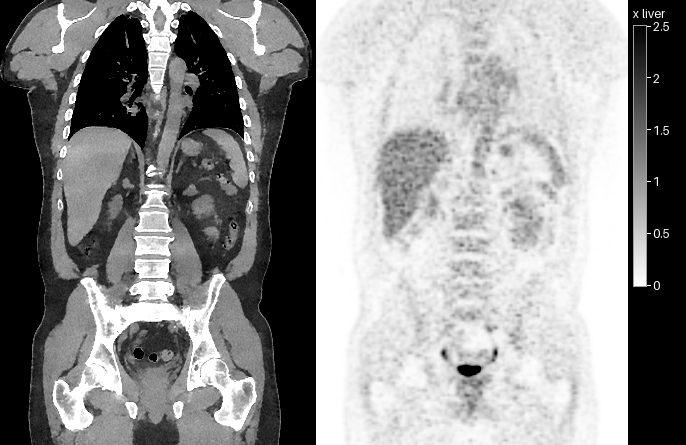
18F-FDG PET/CT, coronal slice; CT on the left, PET in inverted gray scale on the right.
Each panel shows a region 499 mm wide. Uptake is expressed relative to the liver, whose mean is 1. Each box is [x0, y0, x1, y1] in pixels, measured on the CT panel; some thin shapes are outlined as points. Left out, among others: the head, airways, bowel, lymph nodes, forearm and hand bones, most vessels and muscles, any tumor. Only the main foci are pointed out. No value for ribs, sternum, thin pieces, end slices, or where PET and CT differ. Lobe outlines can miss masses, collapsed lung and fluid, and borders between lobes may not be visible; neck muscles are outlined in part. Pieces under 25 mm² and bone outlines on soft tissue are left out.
The plane lies in the middle of the trunk.
Left adrenal gland at [175, 157, 182, 171]. The right adrenal gland is at [131, 147, 134, 156]. The urinary bladder is at [147, 367, 164, 373]. Left kidney: [192, 195, 213, 218]. Right kidney at [108, 194, 121, 216]. Liver, [63, 125, 130, 244], here 1.1 times the whole liver's mean. Left lower lobe, [180, 97, 243, 136], mean uptake 0.3 times the liver's. Right lower lobe, [68, 97, 146, 146] and [140, 71, 146, 81] and [119, 89, 125, 95], mean uptake 0.3 times the liver's. Right middle lobe, [75, 90, 118, 106], mean uptake 0.2 times the liver's. The left upper lobe is at [174, 10, 242, 115], mean uptake 0.3 times the liver's. The right upper lobe is at [77, 14, 146, 91], mean uptake 0.2 times the liver's. Spleen, outline 208,127 219,127 228,132 237,141 246,166 247,183 245,185 240,186 235,183 233,179 234,170 231,168 229,157 225,156 225,150 203,131, mean uptake 0.8 times the liver's. Stomach, [182, 139, 200, 154], mean uptake 0.7 times the liver's. Aorta [157, 56, 185, 168]: mean uptake 0.8 times the liver's. The portal and splenic vein is at [204, 162, 213, 168]. Pulmonary artery at [185, 75, 196, 83]. Left gluteus maximus: [253, 336, 259, 363]. Right gluteus maximus: [46, 355, 53, 371] and [60, 437, 68, 444] and [56, 325, 59, 328]. Left gluteus medius [214, 285, 259, 373]: mean uptake 0.3 times the liver's. Right gluteus medius [48, 285, 88, 380]: mean uptake 0.3 times the liver's. Left gluteus minimus outline 213,320 238,373 233,373 227,362 218,353 218,347 214,343 211,334: mean uptake 0.3 times the liver's. Right gluteus minimus, outline 91,325 93,325 91,350 78,373 65,378 77,364 80,349, mean uptake 0.3 times the liver's. Left psoas, [171, 220, 203, 301], mean uptake 0.2 times the liver's. The right psoas is at [108, 217, 134, 283], mean uptake 0.2 times the liver's. Right iliopsoas at [103, 287, 116, 296]. The left ilium and acetabulum are at [187, 274, 224, 390], mean uptake 0.4 times the liver's. Left inferior pubic (ischiopubic) ramus and ischium, [172, 401, 182, 418], mean uptake 0.4 times the liver's. Right ilium and acetabulum, [80, 277, 120, 394], mean uptake 0.4 times the liver's. The right inferior pubic (ischiopubic) ramus and ischium are at [126, 401, 135, 416], mean uptake 0.4 times the liver's. Sacrum, [117, 301, 186, 330], mean uptake 0.6 times the liver's. Left femur [201, 359, 256, 429]: mean uptake 0.1 times the liver's. The right femur is at [52, 364, 106, 430], mean uptake 0.1 times the liver's. Left scapula outline 255,0 260,1 260,10 256,19 256,40 263,45 263,53 259,55 255,53 255,36 253,35 252,27 247,21 238,18 238,16 252,14 255,10 253,5: mean uptake 0.4 times the liver's. The right scapula is at outline 61,2 62,14 68,19 76,19 86,15 88,12 89,14 71,21 66,26 62,34 62,51 53,51 52,46 61,39 62,26 58,21 57,14 58,4, mean uptake 0.4 times the liver's. Vertebrae (parts of 14 levels), [149, 0, 168, 6] and [136, 0, 155, 15] and [161, 0, 179, 15] and [147, 15, 171, 33] and [147, 35, 169, 50] and [147, 51, 168, 66] and [147, 67, 165, 81] and [152, 84, 162, 91] and [147, 165, 154, 168] and [147, 172, 154, 175] and [147, 184, 162, 186] and [141, 189, 165, 205] and [135, 211, 170, 230] and [133, 235, 172, 254] and [133, 259, 169, 276] and [129, 281, 173, 299], mean uptake 0.7 times the liver's. Right ribs: [127, 2, 135, 10] and [141, 20, 147, 26] and [94, 24, 107, 36] and [143, 32, 149, 43] and [82, 50, 89, 61] and [73, 74, 81, 85] and [69, 92, 75, 103] and [65, 109, 71, 120] and [63, 126, 69, 138] and [60, 146, 64, 156] and [57, 170, 61, 179] and [57, 200, 62, 209]. The left ribs are at [180, 2, 189, 10] and [171, 20, 178, 28] and [209, 24, 221, 36] and [170, 32, 175, 41] and [227, 54, 234, 64] and [235, 76, 241, 88] and [239, 99, 245, 109] and [244, 115, 249, 125] and [244, 132, 249, 144] and [247, 152, 252, 160] and [249, 171, 253, 181] and [247, 201, 251, 211].
Further areas of uptake in the abdomen or pelvis: [126, 351, 128, 355] and [178, 350, 180, 354]; highest among them: peak above 2.5 times the liver's mean, the top of the scale.